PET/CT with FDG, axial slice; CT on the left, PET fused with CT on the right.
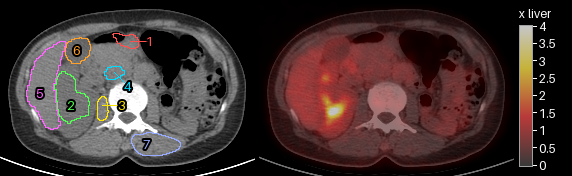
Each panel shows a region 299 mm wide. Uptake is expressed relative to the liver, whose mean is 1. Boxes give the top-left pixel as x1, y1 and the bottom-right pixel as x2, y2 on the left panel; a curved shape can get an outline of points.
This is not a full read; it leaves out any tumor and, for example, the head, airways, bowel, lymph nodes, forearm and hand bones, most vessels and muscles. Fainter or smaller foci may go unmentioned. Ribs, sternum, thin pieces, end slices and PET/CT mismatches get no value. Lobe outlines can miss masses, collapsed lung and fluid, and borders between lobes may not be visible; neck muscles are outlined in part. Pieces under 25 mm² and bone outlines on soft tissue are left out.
The slice passes through the abdomen.
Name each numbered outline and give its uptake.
1: stomach
2: right kidney, mean uptake 2.3 times the liver's
3: right psoas
4: inferior vena cava
5: liver, here 1.1 times the whole liver's mean
6: gallbladder, mean uptake 0.7 times the liver's
7: left deep back muscles, mean uptake 0.3 times the liver's
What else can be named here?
Pancreas: x1=94 y1=44 x2=130 y2=68; mean uptake 0.7 times the liver's
Aorta: x1=132 y1=64 x2=148 y2=79; mean uptake 0.8 times the liver's
Right deep back muscles: x1=73 y1=131 x2=123 y2=155; mean uptake 0.4 times the liver's
Left psoas: x1=146 y1=96 x2=157 y2=122
Vertebra: x1=99 y1=86 x2=156 y2=132; mean uptake 0.7 times the liver's
Right rib: x1=32 y1=110 x2=38 y2=120
On PET there is increased uptake at x1=64 y1=97 x2=85 y2=121, in or next to the right kidney (peak over 4 x liver, where the scale ends).